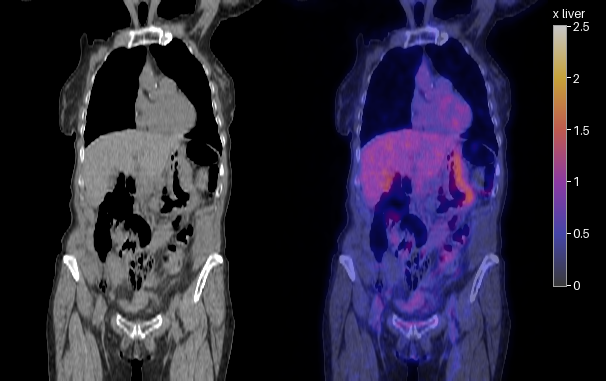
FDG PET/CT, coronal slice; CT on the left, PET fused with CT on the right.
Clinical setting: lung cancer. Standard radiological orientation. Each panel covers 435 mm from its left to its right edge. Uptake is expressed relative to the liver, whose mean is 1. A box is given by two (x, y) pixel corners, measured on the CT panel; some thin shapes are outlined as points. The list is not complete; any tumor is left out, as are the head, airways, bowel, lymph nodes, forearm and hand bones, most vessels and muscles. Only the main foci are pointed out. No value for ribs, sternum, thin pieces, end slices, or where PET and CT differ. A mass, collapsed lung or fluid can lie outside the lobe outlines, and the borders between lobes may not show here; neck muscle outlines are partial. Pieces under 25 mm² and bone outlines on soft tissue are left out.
The plane lies in the front part of the trunk.
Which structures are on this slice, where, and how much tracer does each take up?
Gallbladder: (107, 169)-(117, 189). The liver is at (83, 131)-(179, 208), here 1.0 times the whole liver's mean. The left lower lobe is at (186, 122)-(221, 152), mean uptake 0.2 times the liver's. Right lower lobe: (86, 134)-(98, 146). The right middle lobe is at (84, 91)-(136, 136), mean uptake 0.2 times the liver's. The left upper lobe is at (150, 41)-(213, 127), mean uptake 0.2 times the liver's. The right upper lobe is at (91, 47)-(145, 96), mean uptake 0.2 times the liver's. The pancreas is at (139, 175)-(150, 186) and (156, 178)-(164, 186). Stomach, (156, 141)-(198, 214), mean uptake 1.0 times the liver's. The myocardium is at outline (172, 94) (181, 94) (182, 97) (186, 97) (196, 109) (193, 127) (190, 130) (186, 130) (185, 133) (174, 133) (173, 130) (168, 130) (163, 121) (161, 111) (163, 100) (171, 97). Right atrium (135, 87)-(148, 127): mean uptake 0.6 times the liver's. The left ventricle is at (169, 100)-(191, 127), mean uptake 0.8 times the liver's. The right ventricle is at (148, 84)-(176, 133), mean uptake 0.7 times the liver's. Aorta: (140, 66)-(155, 93). The left external iliac or femoral artery is at (174, 297)-(178, 305). Left femoral artery at (176, 322)-(179, 330). Right external iliac or femoral artery at (93, 297)-(102, 324). The left external iliac or femoral vein is at (169, 303)-(175, 330). Right external iliac or femoral vein at (99, 306)-(106, 318). Pulmonary artery: (160, 78)-(174, 86). The left gluteus medius is at (210, 275)-(222, 311), mean uptake 0.2 times the liver's. Left gluteus minimus (203, 272)-(214, 314): mean uptake 0.3 times the liver's. The right gluteus minimus is at (67, 272)-(69, 277). The left iliopsoas is at (178, 278)-(198, 330), mean uptake 0.3 times the liver's. The right iliopsoas is at (78, 281)-(92, 318), mean uptake 0.4 times the liver's. Left ilium outline (214, 253) (217, 256) (221, 256) (221, 261) (213, 264) (212, 268) (207, 272) (200, 296) (194, 302) (194, 294) (196, 293) (200, 275) (205, 268) (207, 259) (209, 256) (213, 256): mean uptake 0.4 times the liver's. Left pubic bone (137, 315)-(161, 336): mean uptake 0.5 times the liver's. Right pubic bone, (116, 315)-(136, 336), mean uptake 0.7 times the liver's. The right ilium is at (64, 256)-(78, 280), mean uptake 0.5 times the liver's. Sternum: (129, 25)-(162, 46). Right ribs: (102, 53)-(106, 58) and (91, 75)-(94, 80) and (86, 94)-(90, 102) and (83, 112)-(85, 118) and (80, 128)-(84, 133) and (80, 147)-(83, 161). Left ribs at (186, 44)-(193, 52) and (203, 66)-(207, 74) and (209, 84)-(213, 93) and (212, 103)-(215, 108) and (216, 119)-(220, 124) and (221, 137)-(224, 146) and (220, 166)-(223, 174) and (218, 187)-(221, 193).